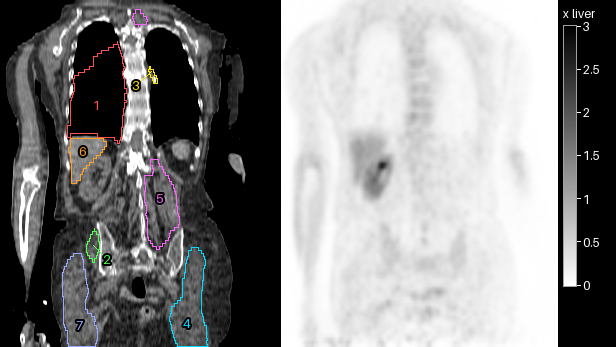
[18F]FDG PET/CT, coronal reformat; left: CT; right: PET, darker meaning more uptake.
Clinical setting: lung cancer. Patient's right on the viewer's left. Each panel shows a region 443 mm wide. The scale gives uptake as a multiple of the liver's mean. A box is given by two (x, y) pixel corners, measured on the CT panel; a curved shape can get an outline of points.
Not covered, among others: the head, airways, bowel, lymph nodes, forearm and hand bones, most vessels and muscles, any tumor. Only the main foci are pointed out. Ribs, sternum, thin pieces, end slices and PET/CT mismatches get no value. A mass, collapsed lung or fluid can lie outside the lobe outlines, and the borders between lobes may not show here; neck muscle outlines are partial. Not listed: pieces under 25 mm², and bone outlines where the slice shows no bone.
The plane lies in the back part of the trunk.
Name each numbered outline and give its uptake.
1: right lower lobe, mean uptake 0.2 times the liver's
2: right gluteus medius, mean uptake 0.3 times the liver's
3: aorta
4: left gluteus maximus, mean uptake 0.3 times the liver's
5: left deep back muscles, mean uptake 0.3 times the liver's
6: liver, mean uptake on this slice 1.0 times the whole liver's mean
7: right gluteus maximus, mean uptake 0.3 times the liver's
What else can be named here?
Right kidney: (78, 156)-(110, 199); mean uptake 1.4 times the liver's
Left lower lobe: (145, 28)-(199, 146); mean uptake 0.1 times the liver's
Right upper lobe: (74, 22)-(117, 74); mean uptake 0.1 times the liver's
Spleen: (171, 144)-(174, 152)
Right deep back muscles: (104, 178)-(137, 246) and (111, 9)-(127, 27); mean uptake 0.2 times the liver's
Left ilium: (167, 231)-(182, 274); mean uptake 0.5 times the liver's
Right ilium: (97, 222)-(116, 274); mean uptake 0.6 times the liver's
Sacrum: (113, 244)-(172, 277); mean uptake 0.4 times the liver's
Right humerus: (23, 169)-(25, 177) and (35, 175)-(37, 180)
Left scapula: outline (176, 19) (177, 22) (181, 22) (182, 25) (185, 25) (187, 33) (189, 34) (191, 40) (197, 41) (197, 52) (194, 49) (193, 44) (190, 43) (190, 41) (188, 40) (187, 34) (185, 33) (183, 28) (178, 27) (178, 25) (176, 24)
Right scapula: outline (77, 9) (80, 9) (80, 15) (78, 16) (77, 21) (71, 25) (69, 30) (63, 34) (63, 37) (61, 38) (61, 52) (56, 55) (56, 53) (53, 52) (53, 47) (59, 46) (62, 31) (64, 31) (65, 28) (68, 28) (71, 22) (74, 21) (77, 15)
Vertebrae (parts of 15 levels): (128, 9)-(129, 15) and (125, 22)-(134, 30) and (132, 25)-(146, 37) and (120, 28)-(129, 37) and (124, 41)-(141, 58) and (125, 56)-(144, 71) and (126, 72)-(146, 83) and (128, 81)-(148, 96) and (127, 97)-(150, 112) and (125, 113)-(148, 127) and (125, 128)-(131, 140) and (143, 131)-(147, 143) and (143, 144)-(149, 155) and (122, 147)-(146, 171) and (127, 163)-(130, 174) and (147, 166)-(150, 171) and (136, 172)-(141, 187) and (138, 194)-(142, 208) and (141, 213)-(144, 227) and (141, 228)-(145, 240); mean uptake 0.7 times the liver's
Right ribs: (98, 16)-(107, 21) and (77, 22)-(88, 33) and (72, 41)-(76, 49) and (120, 41)-(122, 46) and (69, 56)-(73, 65) and (69, 69)-(72, 80) and (70, 84)-(72, 96) and (66, 106)-(68, 118) and (64, 134)-(66, 143) and (67, 163)-(69, 168)
Left ribs: outline (148, 25) (168, 25) (169, 28) (175, 28) (175, 30) (178, 31) (179, 37) (177, 33) (172, 33) (172, 31) (167, 30) (166, 27) (152, 27) (151, 30) (148, 30) and (141, 38)-(143, 43) and (182, 44)-(187, 52) and (189, 59)-(192, 68) and (194, 78)-(198, 90) and (199, 100)-(201, 108) and (199, 122)-(201, 130) and (148, 134)-(151, 140) and (196, 147)-(199, 155)
Increased uptake in or close to the right kidney lies at (97, 163)-(105, 168); peak uptake 2.6 times the liver's mean.